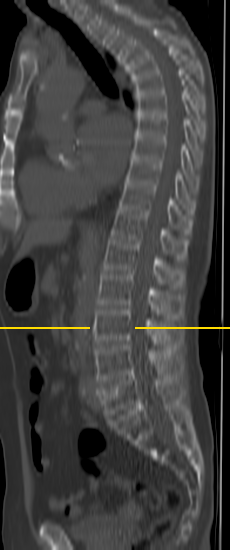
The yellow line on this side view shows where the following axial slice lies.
Level: L3.
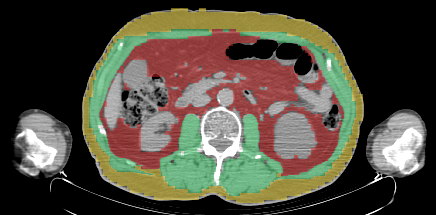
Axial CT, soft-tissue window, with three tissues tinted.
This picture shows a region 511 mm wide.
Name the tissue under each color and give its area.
Green: skeletal muscle, 141 cm²
Yellow: subcutaneous fat, 124 cm²
Red: visceral fat, 171 cm²